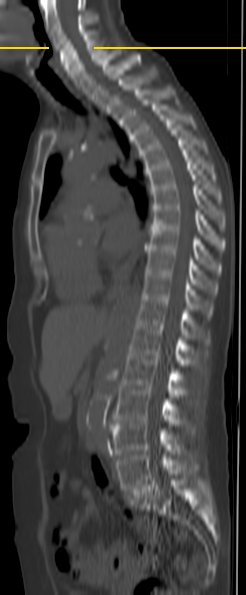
Sagittal CT along the spine; the yellow line, broken over the vertebra, marks the level of the next picture.
The line crosses the C4 vertebral body.
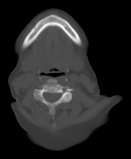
CT, axial slice, bone window.
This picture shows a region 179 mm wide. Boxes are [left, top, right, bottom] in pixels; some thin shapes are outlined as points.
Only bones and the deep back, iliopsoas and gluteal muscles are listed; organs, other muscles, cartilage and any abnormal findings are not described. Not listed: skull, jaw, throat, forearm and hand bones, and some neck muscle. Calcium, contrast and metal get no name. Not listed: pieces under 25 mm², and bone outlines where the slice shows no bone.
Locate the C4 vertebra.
Outline 44,84 48,86 58,84 72,89 70,93 67,91 44,91 42,93 43,98 49,103 54,103 61,98 70,98 68,101 58,103 52,114 44,102 34,97 34,90 40,90 42,87 39,86.
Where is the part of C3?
At [48, 79, 56, 82].
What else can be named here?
Part of C5: [61, 92, 70, 98]